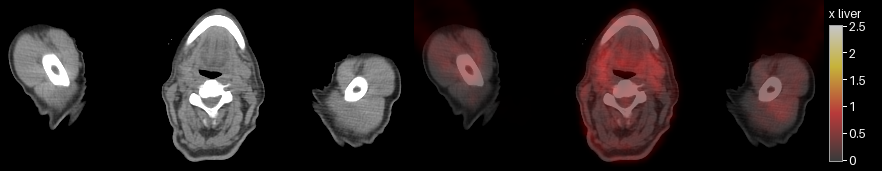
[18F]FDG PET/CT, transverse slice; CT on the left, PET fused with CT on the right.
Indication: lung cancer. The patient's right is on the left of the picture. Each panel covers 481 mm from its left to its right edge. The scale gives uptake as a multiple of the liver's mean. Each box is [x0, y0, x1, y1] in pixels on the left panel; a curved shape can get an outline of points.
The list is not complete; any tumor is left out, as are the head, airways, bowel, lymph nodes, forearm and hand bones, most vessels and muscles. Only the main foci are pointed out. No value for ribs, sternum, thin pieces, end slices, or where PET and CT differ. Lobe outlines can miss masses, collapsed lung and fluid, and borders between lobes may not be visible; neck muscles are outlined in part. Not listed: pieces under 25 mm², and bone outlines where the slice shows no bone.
Level of the middle cervical spine.
| Structure | Location | Uptake |
|---|---|---|
| left humerus | [345, 77, 367, 100] | mean uptake 0.2 times the liver's |
| right humerus | [43, 54, 68, 85] | mean uptake 0.4 times the liver's |
| cervical vertebrae (parts of two levels) | [203, 80, 215, 87] and [199, 83, 231, 100] and [191, 93, 198, 99] and outline 191,99 199,100 208,108 213,108 220,101 228,101 222,104 216,110 215,116 212,117 203,108 192,104 190,101 | - |